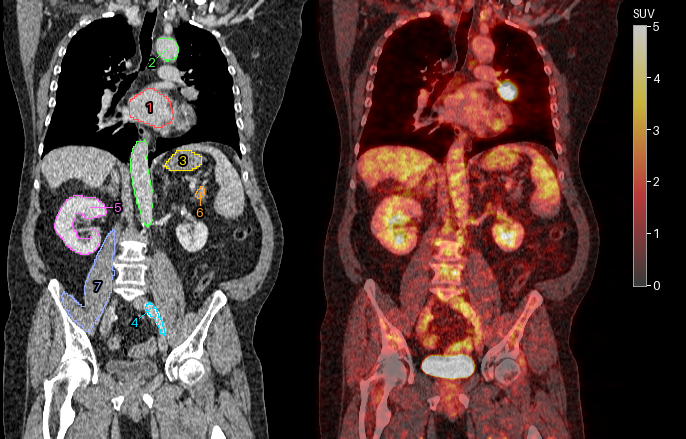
PET/CT with FDG, coronal view; left: CT; right: fused PET/CT.
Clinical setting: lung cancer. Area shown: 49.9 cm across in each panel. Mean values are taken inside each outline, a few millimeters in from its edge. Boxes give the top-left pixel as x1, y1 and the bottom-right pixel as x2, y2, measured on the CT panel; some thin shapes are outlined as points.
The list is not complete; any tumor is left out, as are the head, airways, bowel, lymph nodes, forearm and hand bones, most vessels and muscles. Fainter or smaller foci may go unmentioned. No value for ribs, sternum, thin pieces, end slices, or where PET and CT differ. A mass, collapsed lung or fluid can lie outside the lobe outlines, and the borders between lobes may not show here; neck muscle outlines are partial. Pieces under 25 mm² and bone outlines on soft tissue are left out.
The plane lies in the middle of the trunk.
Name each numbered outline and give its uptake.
1: left atrium, SUVmean 1.8, below the liver
2: aorta, SUVmean 2.3, similar to the liver
3: stomach, SUVmean 2.5, similar to the liver
4: left iliac artery, SUVmean 3.0, above the liver
5: right kidney, SUVmean 2.5, similar to the liver
6: pancreas
7: right iliopsoas, SUVmean 1.0
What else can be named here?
Left adrenal gland: x1=163 y1=173 x2=172 y2=188
Right adrenal gland: x1=101 y1=184 x2=117 y2=198
Urinary bladder: x1=106 y1=358 x2=156 y2=376; peak above SUV 5, the top of the scale
Left kidney: x1=175 y1=221 x2=207 y2=250 and x1=172 y1=204 x2=175 y2=209; SUVmean 3.3, above the liver
Liver: x1=41 y1=146 x2=115 y2=187; SUVmean 2.6
Left lower lobe: outline 210,114 234,118 240,157 235,148 229,143 218,142 217,140 200,140 199,142 173,145 164,151 160,151 150,159 149,164 148,156 150,152 155,151 157,147 155,143 158,137 163,139 180,137 199,124 202,118 206,118; SUVmean 0.4, well below the liver
Right lower lobe: x1=42 y1=92 x2=135 y2=160; SUVmean 0.6, well below the liver
Left upper lobe: x1=175 y1=23 x2=231 y2=119; SUVmean 0.6, well below the liver
Right upper lobe: x1=56 y1=15 x2=134 y2=102; SUVmean 0.4, well below the liver
Spleen: outline 193,143 208,144 217,148 228,159 231,166 234,167 243,189 243,207 238,215 226,217 225,215 220,215 214,209 214,197 220,188 214,175 216,159 208,151 202,151 201,149 177,149 183,144; SUVmean 2.4, similar to the liver
Myocardium: x1=175 y1=105 x2=193 y2=130; SUVmean 2.0, below the liver
Left iliac vein: x1=133 y1=296 x2=145 y2=309 and x1=158 y1=334 x2=167 y2=350; SUVmean 2.4, similar to the liver
Right iliac vein: x1=100 y1=300 x2=116 y2=335; SUVmean 2.4, similar to the liver
Inferior vena cava: x1=110 y1=171 x2=117 y2=183
Portal and splenic vein: x1=190 y1=180 x2=194 y2=188
Pulmonary artery: x1=158 y1=66 x2=176 y2=80; SUVmean 1.8, below the liver
Left gluteus medius: x1=219 y1=308 x2=238 y2=359; SUVmean 0.9
Right gluteus medius: x1=28 y1=291 x2=51 y2=380; SUVmean 0.9
Left gluteus minimus: x1=206 y1=317 x2=221 y2=367; SUVmean 0.9
Right gluteus minimus: x1=46 y1=313 x2=65 y2=372; SUVmean 1.0
Left iliopsoas: x1=152 y1=251 x2=212 y2=344 and x1=200 y1=373 x2=213 y2=408; SUVmean 1.1
Left ilium and acetabulum: outline 218,289 225,296 225,301 223,305 213,313 213,316 206,328 205,335 203,340 201,341 201,355 199,357 190,357 189,359 186,359 184,363 180,364 181,367 179,370 180,366 178,365 176,368 175,378 169,380 165,370 165,364 169,353 175,347 180,345 204,318 204,315 211,305 214,293; SUVmean 1.4
Left pubic bone: x1=143 y1=394 x2=152 y2=408
Right ilium and acetabulum: outline 51,280 57,281 64,309 70,318 83,330 90,343 96,368 95,384 92,382 91,373 89,373 89,376 89,373 82,365 75,361 70,363 63,361 66,348 65,323 63,322 61,311 49,290 49,281; SUVmean 1.5
Right inferior pubic (ischiopubic) ramus: x1=112 y1=396 x2=123 y2=410
Left clavicle: x1=195 y1=0 x2=204 y2=5
Left femur: x1=179 y1=358 x2=203 y2=384 and x1=211 y1=424 x2=224 y2=438; SUVmean 0.6
Right femur: x1=43 y1=358 x2=89 y2=438; SUVmean 1.0
Vertebrae (parts of three levels): x1=118 y1=242 x2=144 y2=260 and x1=115 y1=265 x2=146 y2=284 and x1=115 y1=289 x2=142 y2=299; SUVmean 2.8
Right ribs: x1=102 y1=13 x2=112 y2=16 and x1=80 y1=21 x2=89 y2=25 and x1=68 y1=30 x2=75 y2=37 and x1=59 y1=47 x2=64 y2=55 and x1=54 y1=66 x2=60 y2=74 and x1=51 y1=81 x2=56 y2=89 and x1=49 y1=98 x2=54 y2=106 and x1=45 y1=116 x2=50 y2=125 and x1=38 y1=143 x2=42 y2=153 and x1=35 y1=180 x2=37 y2=187
Left ribs: x1=190 y1=21 x2=201 y2=27 and x1=212 y1=32 x2=219 y2=37 and x1=221 y1=47 x2=228 y2=53 and x1=228 y1=66 x2=234 y2=74 and x1=232 y1=86 x2=238 y2=93 and x1=235 y1=103 x2=240 y2=112 and x1=236 y1=118 x2=242 y2=128 and x1=240 y1=143 x2=245 y2=153 and x1=243 y1=171 x2=246 y2=179
On PET there is increased uptake at x1=183 y1=229 x2=197 y2=245, in or next to the left kidney (peak above SUV 5, the top of the scale). On PET there is increased uptake at x1=69 y1=214 x2=87 y2=232 and x1=79 y1=235 x2=87 y2=245, in or next to the right kidney (brightest of these: peak above SUV 5, the top of the scale).
There is a focus of increased uptake in the chest, left of the midline, next to the left upper lobe (peak above SUV 5, the top of the scale), at x1=182 y1=81 x2=200 y2=100.
There is also increased uptake at x1=138 y1=343 x2=142 y2=348 (peak SUV 4.4 in this picture), outside the named organs.